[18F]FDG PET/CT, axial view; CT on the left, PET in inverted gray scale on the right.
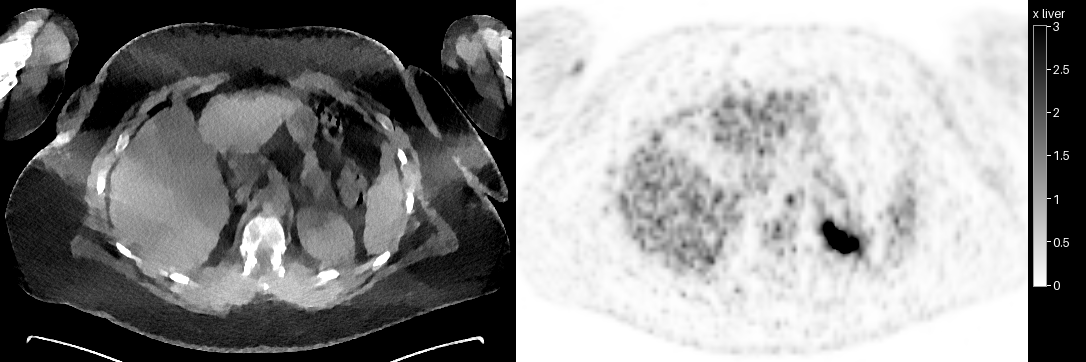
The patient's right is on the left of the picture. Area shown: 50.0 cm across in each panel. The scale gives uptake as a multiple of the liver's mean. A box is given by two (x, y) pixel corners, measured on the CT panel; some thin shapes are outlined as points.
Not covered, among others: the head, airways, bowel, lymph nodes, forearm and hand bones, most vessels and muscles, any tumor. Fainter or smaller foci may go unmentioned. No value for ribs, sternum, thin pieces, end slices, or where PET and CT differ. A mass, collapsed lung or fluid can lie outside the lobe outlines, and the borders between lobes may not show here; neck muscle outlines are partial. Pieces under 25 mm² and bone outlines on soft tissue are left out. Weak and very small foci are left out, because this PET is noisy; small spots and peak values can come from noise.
Abdominal level.
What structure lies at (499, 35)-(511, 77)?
Left humerus.
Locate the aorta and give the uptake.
At (262, 190)-(287, 215); mean uptake 1.1 times the liver's.
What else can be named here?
Right humerus: (0, 35)-(29, 97); mean uptake 0.2 times the liver's
Liver: (109, 95)-(298, 269) and (170, 104)-(191, 123); mean uptake on this slice 1.0 times the whole liver's mean
Stomach: (285, 104)-(315, 143); mean uptake 0.6 times the liver's
Left ribs: (381, 118)-(393, 128) and (398, 149)-(405, 164) and (406, 194)-(413, 211) and (374, 252)-(388, 265) and (317, 271)-(338, 281)
Left adrenal gland: (296, 191)-(306, 199)
Pancreas: (301, 147)-(334, 199); mean uptake 0.7 times the liver's
Vertebra: (242, 216)-(284, 276); mean uptake 0.9 times the liver's
Portal and splenic vein: (233, 164)-(244, 172) and (300, 176)-(312, 184)
Right ribs: (115, 135)-(128, 150) and (97, 177)-(103, 193) and (117, 243)-(134, 258) and (171, 274)-(188, 282)
Right deep back muscles: (188, 268)-(257, 308); mean uptake 0.2 times the liver's
Left deep back muscles: (274, 268)-(336, 305); mean uptake 0.2 times the liver's
Gallbladder: (156, 113)-(198, 156); mean uptake 0.4 times the liver's
Left kidney: (296, 208)-(355, 261); over 3 x liver, where the scale ends
Inferior vena cava: (235, 184)-(251, 199)
Spleen: (365, 154)-(402, 251); mean uptake 0.9 times the liver's
On PET there is increased uptake at (304, 219)-(345, 254), in or next to the left kidney (peak over 3 x liver, where the scale ends).